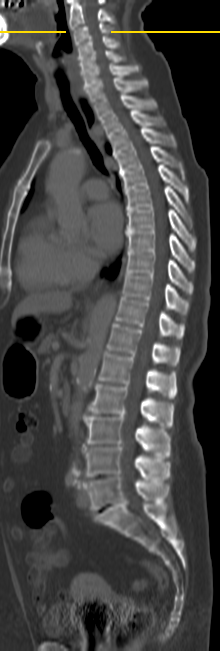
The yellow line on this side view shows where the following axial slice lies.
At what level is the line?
The line crosses the C3 vertebral body.
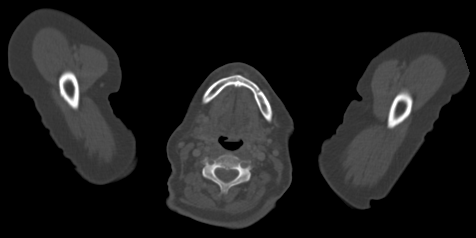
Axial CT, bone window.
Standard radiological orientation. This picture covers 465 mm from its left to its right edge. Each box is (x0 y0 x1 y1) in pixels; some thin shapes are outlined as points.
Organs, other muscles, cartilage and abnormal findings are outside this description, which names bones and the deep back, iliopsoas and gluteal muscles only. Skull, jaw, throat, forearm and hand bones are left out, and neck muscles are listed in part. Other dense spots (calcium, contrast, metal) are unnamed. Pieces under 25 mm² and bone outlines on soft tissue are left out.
[{"structure": "C3 vertebra", "location": "(203 154 251 193)"}, {"structure": "left humerus", "location": "(387 90 412 129)"}, {"structure": "right humerus", "location": "(59 70 79 109)"}]